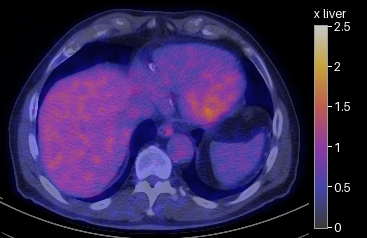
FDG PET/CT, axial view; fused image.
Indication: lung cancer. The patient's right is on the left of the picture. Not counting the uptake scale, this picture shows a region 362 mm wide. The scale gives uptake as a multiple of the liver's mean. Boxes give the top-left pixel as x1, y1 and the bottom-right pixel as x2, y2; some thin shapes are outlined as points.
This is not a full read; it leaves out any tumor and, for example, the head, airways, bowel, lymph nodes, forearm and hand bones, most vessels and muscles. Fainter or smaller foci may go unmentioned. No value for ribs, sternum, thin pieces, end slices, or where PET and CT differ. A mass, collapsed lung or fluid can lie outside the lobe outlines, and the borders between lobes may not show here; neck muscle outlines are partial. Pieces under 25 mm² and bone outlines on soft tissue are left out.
Lower chest and upper abdomen.
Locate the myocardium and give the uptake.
At x1=179 y1=64 x2=244 y2=123; mean uptake 1.0 times the liver's.
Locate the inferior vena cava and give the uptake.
At x1=128 y1=97 x2=154 y2=121; mean uptake 0.8 times the liver's.
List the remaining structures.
Left ventricle: x1=206 y1=78 x2=232 y2=100
Vertebra: x1=136 y1=147 x2=170 y2=178 and x1=134 y1=183 x2=176 y2=205; mean uptake 0.5 times the liver's
Liver: x1=38 y1=67 x2=134 y2=196; here 1.0 times the whole liver's mean
Right deep back muscles: x1=108 y1=194 x2=146 y2=217; mean uptake 0.4 times the liver's
Right lower lobe: outline 147,120 154,124 155,134 138,147 123,182 109,196 88,201 87,199 111,188 124,174 132,156 135,131 and x1=41 y1=84 x2=47 y2=100
Aorta: x1=167 y1=134 x2=192 y2=162; mean uptake 0.8 times the liver's
Right middle lobe: outline 96,42 127,47 127,57 124,60 94,61 62,75 49,86 46,84 56,67 87,44; mean uptake 0.2 times the liver's
Right ribs: x1=48 y1=50 x2=69 y2=68 and x1=30 y1=96 x2=37 y2=120 and x1=29 y1=136 x2=37 y2=158 and x1=40 y1=177 x2=66 y2=203 and x1=91 y1=199 x2=110 y2=208
Right atrium: x1=135 y1=69 x2=162 y2=102
Spleen: x1=210 y1=134 x2=262 y2=183; mean uptake 0.6 times the liver's
Left lower lobe: outline 192,165 198,180 212,189 232,190 247,185 241,191 211,200 194,192 185,180 183,172 and x1=192 y1=129 x2=201 y2=141
Left ribs: outline 252,52 261,61 270,78 270,89 249,57 and x1=273 y1=112 x2=281 y2=136 and x1=266 y1=148 x2=276 y2=171 and x1=230 y1=183 x2=258 y2=203 and x1=193 y1=198 x2=215 y2=207
Left upper lobe: x1=243 y1=60 x2=271 y2=115
Left deep back muscles: x1=156 y1=196 x2=201 y2=218; mean uptake 0.3 times the liver's
Right ventricle: x1=151 y1=45 x2=231 y2=94; mean uptake 0.7 times the liver's